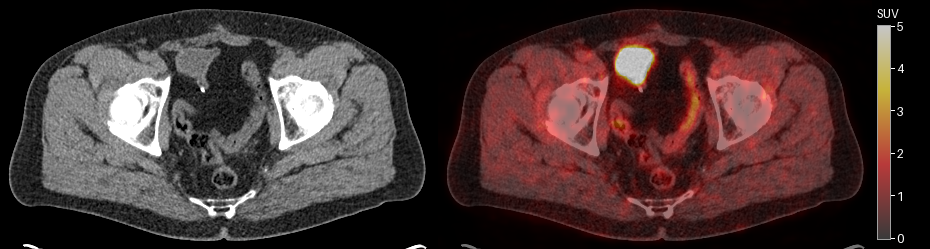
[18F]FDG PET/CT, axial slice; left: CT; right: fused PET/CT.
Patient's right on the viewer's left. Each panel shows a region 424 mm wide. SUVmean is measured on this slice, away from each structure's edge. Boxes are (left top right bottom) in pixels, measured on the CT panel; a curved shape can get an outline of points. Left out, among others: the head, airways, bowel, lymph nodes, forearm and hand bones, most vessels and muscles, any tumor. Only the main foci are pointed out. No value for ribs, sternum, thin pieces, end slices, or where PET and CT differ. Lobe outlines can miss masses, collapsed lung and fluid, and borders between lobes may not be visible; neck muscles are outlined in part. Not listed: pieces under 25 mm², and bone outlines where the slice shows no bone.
The slice passes through the pelvis.
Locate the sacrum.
Outline 250,191 255,192 253,196 239,202 233,208 230,218 225,214 227,207 214,207 212,210 215,213 210,214 206,207 190,199 220,202 238,199.
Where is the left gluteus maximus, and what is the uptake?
At (245 154 390 216); SUVmean 0.8.
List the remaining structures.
Right femur: (107 95 141 125); SUVmean 0.8
Right ilium and acetabulum: (110 77 169 154); SUVmean 0.9
Right external iliac or femoral vein: (150 55 166 73)
Right external iliac or femoral artery: (137 51 149 61)
Left gluteus minimus: outline 355,77 360,78 360,87 349,121 334,136 316,144 316,138 338,113 348,83; SUVmean 1.0
Right gluteus medius: (44 92 98 162); SUVmean 0.9
Right gluteus minimus: outline 85,105 92,108 111,134 123,140 123,147 102,141 82,121; SUVmean 1.1
Left external iliac or femoral artery: (284 51 295 61)
Left external iliac or femoral vein: (271 57 284 74)
Left gluteus medius: (316 82 389 159); SUVmean 0.9
Left ilium and acetabulum: (268 75 332 148); SUVmean 0.8
Urinary bladder: (176 49 213 75); peak above SUV 5, the top of the scale
Right iliopsoas: (90 49 149 79); SUVmean 1.0
Left iliopsoas: (285 48 350 76); SUVmean 1.0
Right gluteus maximus: (47 152 195 219); SUVmean 0.7